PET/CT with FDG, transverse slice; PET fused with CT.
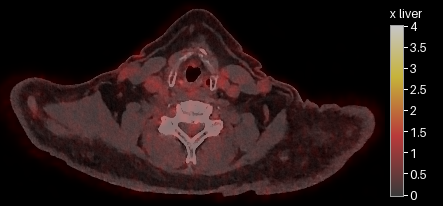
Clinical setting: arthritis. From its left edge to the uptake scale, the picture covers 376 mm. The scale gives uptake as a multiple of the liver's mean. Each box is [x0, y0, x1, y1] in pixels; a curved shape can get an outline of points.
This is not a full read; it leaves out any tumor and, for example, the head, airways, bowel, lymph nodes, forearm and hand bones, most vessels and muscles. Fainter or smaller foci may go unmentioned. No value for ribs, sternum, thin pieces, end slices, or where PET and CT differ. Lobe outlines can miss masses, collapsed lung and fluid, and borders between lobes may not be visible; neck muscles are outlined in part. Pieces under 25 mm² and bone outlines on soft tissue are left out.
Middle of the neck.
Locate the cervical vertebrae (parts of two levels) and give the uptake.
At [181, 101, 205, 109] and outline 177,105 186,113 193,114 202,114 209,107 209,118 223,122 222,135 206,138 197,145 194,151 196,163 184,163 186,151 181,142 173,135 158,132 158,128 163,126 158,118 173,118; about 0.4 x liver.
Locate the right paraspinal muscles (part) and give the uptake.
At [148, 136, 179, 165]; about 0.4 x liver.
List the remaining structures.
Left paraspinal muscles (part): [199, 139, 230, 170]; about 0.4 x liver